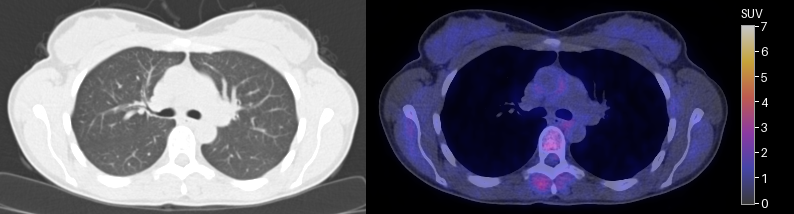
FDG PET/CT, axial view (lung window); left: CT; right: fused PET/CT.
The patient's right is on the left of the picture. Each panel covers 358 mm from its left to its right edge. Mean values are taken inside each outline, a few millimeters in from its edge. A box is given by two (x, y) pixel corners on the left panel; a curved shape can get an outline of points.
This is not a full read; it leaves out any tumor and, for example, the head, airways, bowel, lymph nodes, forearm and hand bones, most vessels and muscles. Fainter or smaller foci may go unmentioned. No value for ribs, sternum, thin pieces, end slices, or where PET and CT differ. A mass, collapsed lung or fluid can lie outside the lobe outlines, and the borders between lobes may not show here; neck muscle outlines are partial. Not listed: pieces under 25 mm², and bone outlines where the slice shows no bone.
The slice passes through the chest.
| Structure | Location | Uptake |
|---|---|---|
| lower lobe of the left lung | (200, 128)-(282, 180) | mean SUV 0.5 |
| lower lobe of the right lung | (83, 119)-(174, 175) | mean SUV 0.5 |
| upper lobe of the left lung | (189, 51)-(298, 156) | mean SUV 0.4 |
| upper lobe of the right lung | (71, 47)-(184, 150) | mean SUV 0.4 |
| aorta | (166, 68)-(190, 92) and (194, 120)-(216, 143) | mean SUV 1.1 |
| pulmonary artery | (175, 76)-(227, 123) | mean SUV 1.0 |
| left paraspinal muscles | (188, 174)-(218, 195) | mean SUV 1.2 |
| right paraspinal muscles | (146, 174)-(179, 195) | - |
| left scapula | outline (327, 108) (332, 111) (332, 115) (320, 129) (317, 152) (304, 170) (300, 183) (292, 186) (316, 149) (320, 117) | - |
| right scapula | outline (36, 105) (40, 105) (46, 113) (51, 148) (75, 183) (67, 181) (62, 166) (53, 156) (48, 144) (46, 124) (33, 110) | - |
| sternum | (172, 39)-(191, 50) | - |
| vertebrae (parts of two levels) | outline (177, 127) (188, 128) (193, 134) (194, 161) (207, 167) (213, 173) (211, 178) (196, 170) (182, 178) (167, 170) (158, 178) (152, 175) (171, 161) (169, 136) and (182, 184)-(185, 193) | mean SUV 2.2 |
| right ribs | (72, 73)-(84, 95) and (63, 114)-(70, 133) and (72, 145)-(85, 166) and (100, 176)-(128, 186) | - |
| left ribs | (286, 74)-(299, 98) and (299, 120)-(304, 141) and (282, 151)-(293, 170) and (234, 179)-(265, 189) | - |
Focal uptake in the right paraspinal muscles, at (166, 180)-(176, 188): SUV up to 3.1 here.